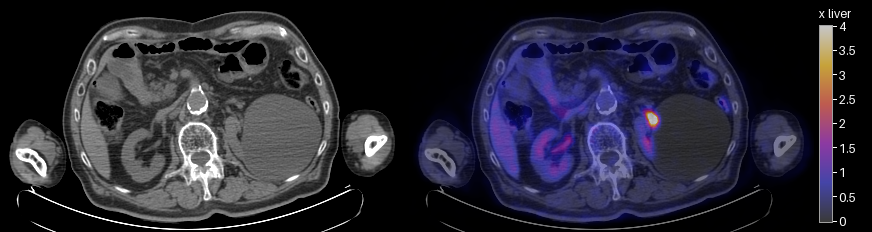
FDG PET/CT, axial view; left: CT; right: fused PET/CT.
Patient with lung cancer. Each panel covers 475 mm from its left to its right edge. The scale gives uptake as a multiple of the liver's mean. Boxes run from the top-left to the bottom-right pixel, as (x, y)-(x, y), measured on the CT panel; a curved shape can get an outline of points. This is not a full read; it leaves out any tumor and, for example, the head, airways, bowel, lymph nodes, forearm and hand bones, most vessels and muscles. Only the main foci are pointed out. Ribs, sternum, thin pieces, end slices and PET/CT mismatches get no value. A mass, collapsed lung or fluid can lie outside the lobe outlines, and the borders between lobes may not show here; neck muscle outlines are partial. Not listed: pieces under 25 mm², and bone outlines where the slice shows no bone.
Abdomen.
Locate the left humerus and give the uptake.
At (365, 135)-(386, 156); mean uptake 0.2 times the liver's.
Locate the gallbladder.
At (97, 74)-(120, 100).
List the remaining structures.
Right ribs: (87, 59)-(95, 72) and (74, 109)-(78, 120) and (81, 152)-(89, 166) and (115, 187)-(127, 192)
Left ribs: (280, 28)-(286, 37) and (296, 47)-(306, 61) and (315, 74)-(321, 84) and (324, 101)-(328, 111) and (318, 141)-(326, 154) and (287, 175)-(298, 180)
Right kidney: (121, 129)-(164, 182); mean uptake 1.0 times the liver's
Left psoas: (225, 130)-(232, 152)
Left deep back muscles: (212, 170)-(269, 201); mean uptake 0.3 times the liver's
Vertebrae (parts of two levels): (165, 122)-(223, 184) and outline (210, 168) (215, 172) (215, 176) (206, 180) (210, 198) (204, 199) (203, 183) (199, 179) (193, 180) (192, 176) (195, 170) (204, 174); mean uptake 0.6 times the liver's
Aorta: (187, 90)-(207, 112); mean uptake 0.7 times the liver's
Left kidney: (225, 117)-(236, 137) and (246, 111)-(252, 127) and (235, 143)-(239, 148)
Inferior vena cava: (161, 106)-(173, 114)
Right humerus: (16, 148)-(46, 176); mean uptake 0.1 times the liver's
Right deep back muscles: (140, 181)-(200, 207); mean uptake 0.3 times the liver's
Right psoas: (172, 152)-(177, 163)
Liver: (80, 99)-(109, 176) and (100, 48)-(113, 66); mean uptake on this slice 1.0 times the whole liver's mean
Stomach: (243, 42)-(269, 70); mean uptake 0.4 times the liver's
Pancreas: (151, 83)-(174, 98)
Increased uptake in or close to the left kidney lies at (236, 111)-(249, 126); peak above 4 times the liver's mean, the top of the scale.